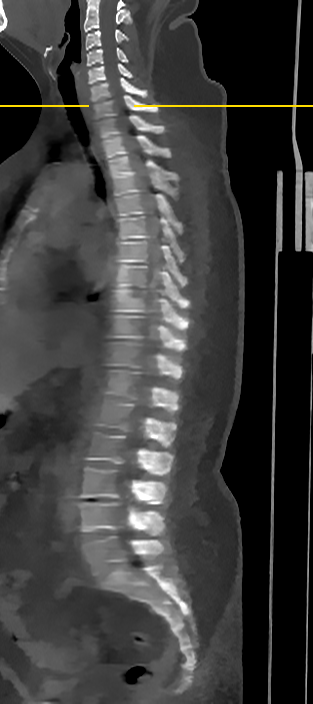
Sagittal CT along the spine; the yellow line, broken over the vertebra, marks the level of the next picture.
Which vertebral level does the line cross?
Level: C7.
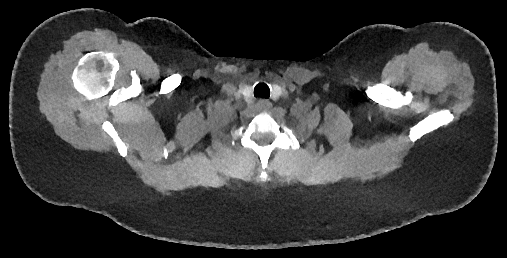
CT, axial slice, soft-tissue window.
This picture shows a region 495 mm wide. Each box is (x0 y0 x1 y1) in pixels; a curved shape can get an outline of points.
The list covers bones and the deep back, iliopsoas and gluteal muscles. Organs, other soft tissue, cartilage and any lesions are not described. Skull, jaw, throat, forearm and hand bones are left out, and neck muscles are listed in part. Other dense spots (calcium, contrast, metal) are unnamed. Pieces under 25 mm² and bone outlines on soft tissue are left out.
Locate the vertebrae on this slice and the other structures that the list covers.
[{"structure": "C7 vertebra", "location": "outline 281,134 280,138 286,148 276,147 269,152 266,169 268,178 261,179 261,159 252,148 242,145 242,137 265,149 and (246 114 278 135)"}, {"structure": "part of T1", "location": "(281 136 300 150) and (230 139 237 148)"}, {"structure": "left clavicle", "location": "(359 82 415 107)"}, {"structure": "right clavicle", "location": "(161 71 183 92)"}, {"structure": "right humerus", "location": "(72 50 119 99)"}, {"structure": "left scapula", "location": "outline 441,111 449,112 450,118 427,131 412,144 408,144 411,131 419,123"}, {"structure": "right scapula", "location": "(104 68 143 108) and outline 104,122 112,123 116,129 117,135 122,140 128,154 125,159 121,156 115,140 104,130"}, {"structure": "left deep back muscles (part)", "location": "(271 150 299 176)"}, {"structure": "right deep back muscles (part)", "location": "(229 149 257 174)"}]